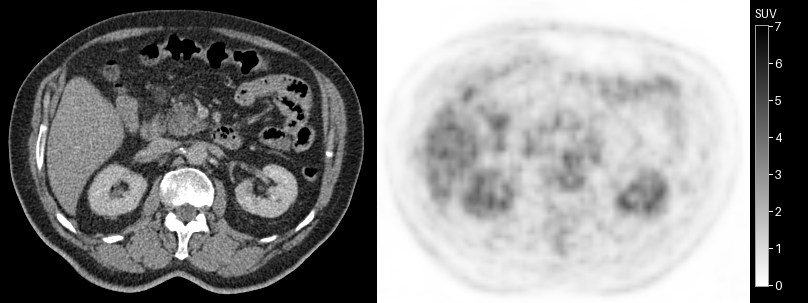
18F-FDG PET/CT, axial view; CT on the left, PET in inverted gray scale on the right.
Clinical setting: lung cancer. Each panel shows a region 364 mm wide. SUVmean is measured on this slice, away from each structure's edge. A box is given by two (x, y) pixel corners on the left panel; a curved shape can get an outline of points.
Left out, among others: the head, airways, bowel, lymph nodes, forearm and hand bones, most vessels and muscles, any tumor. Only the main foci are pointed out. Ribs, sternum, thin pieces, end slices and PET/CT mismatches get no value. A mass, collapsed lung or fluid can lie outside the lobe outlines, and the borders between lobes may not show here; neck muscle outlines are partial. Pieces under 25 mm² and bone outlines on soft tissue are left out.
The slice passes through the abdomen.
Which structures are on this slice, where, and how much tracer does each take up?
[{"structure": "left kidney", "location": "(235, 165)-(296, 218)", "uptake": "SUVmean about 3.1"}, {"structure": "right kidney", "location": "(89, 165)-(147, 214)", "uptake": "SUVmean about 3.2"}, {"structure": "liver", "location": "(46, 75)-(124, 214)", "uptake": "SUVmean about 2.6"}, {"structure": "pancreas", "location": "(163, 94)-(205, 134)", "uptake": "SUVmean about 2.0"}, {"structure": "aorta", "location": "(186, 142)-(208, 164)", "uptake": "SUVmean about 2.9"}, {"structure": "inferior vena cava", "location": "(148, 137)-(176, 153)", "uptake": "SUVmean about 2.3"}, {"structure": "left deep back muscles", "location": "(191, 229)-(256, 273)", "uptake": "SUVmean about 0.9"}, {"structure": "right deep back muscles", "location": "(100, 229)-(174, 268)", "uptake": "SUVmean about 0.8"}, {"structure": "left psoas", "location": "(215, 182)-(224, 211)"}, {"structure": "right psoas", "location": "(145, 188)-(157, 213)"}, {"structure": "vertebrae (parts of two levels)", "location": "(161, 168)-(213, 205) and (166, 214)-(174, 225) and (197, 215)-(207, 230) and (171, 220)-(199, 259)", "uptake": "SUVmean about 2.7"}, {"structure": "right ribs", "location": "(37, 126)-(45, 170) and (58, 214)-(76, 233) and (104, 235)-(122, 242)"}, {"structure": "left ribs", "location": "(295, 211)-(313, 230) and (260, 235)-(274, 242)"}]